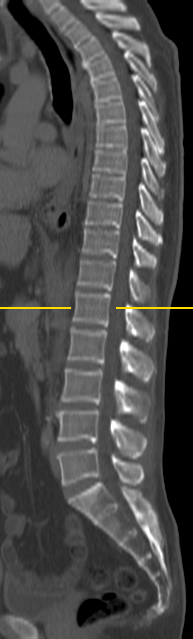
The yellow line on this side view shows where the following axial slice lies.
The line crosses the L1 vertebral body.
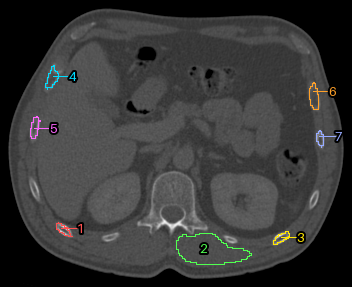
Axial CT, bone window.
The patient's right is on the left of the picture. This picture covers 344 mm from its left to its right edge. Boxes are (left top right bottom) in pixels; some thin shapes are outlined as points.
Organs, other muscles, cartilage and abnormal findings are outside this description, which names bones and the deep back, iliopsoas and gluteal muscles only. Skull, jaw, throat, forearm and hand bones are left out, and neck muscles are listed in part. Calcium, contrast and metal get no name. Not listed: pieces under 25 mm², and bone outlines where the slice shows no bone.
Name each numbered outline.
1: right 11th rib
2: left deep back muscles
3: left 11th rib
4: right 8th rib
5: right 9th rib
6: left 8th rib
7: left 9th rib
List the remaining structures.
L1 vertebra: (138 171 207 233)
Left 10th rib: (310 190 318 207)
Left 12th rib: (224 236 237 242)
Right 10th rib: (28 177 38 199)
Right 12th rib: (102 233 117 241)
Right deep back muscles: (99 230 164 261)